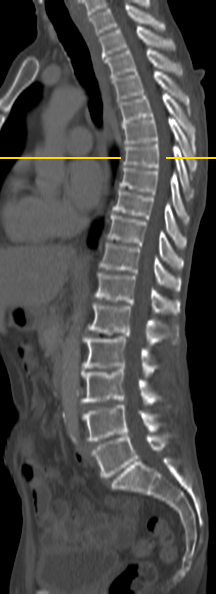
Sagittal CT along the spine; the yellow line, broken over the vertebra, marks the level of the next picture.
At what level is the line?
The slice is at T7.
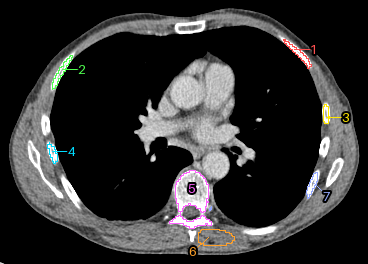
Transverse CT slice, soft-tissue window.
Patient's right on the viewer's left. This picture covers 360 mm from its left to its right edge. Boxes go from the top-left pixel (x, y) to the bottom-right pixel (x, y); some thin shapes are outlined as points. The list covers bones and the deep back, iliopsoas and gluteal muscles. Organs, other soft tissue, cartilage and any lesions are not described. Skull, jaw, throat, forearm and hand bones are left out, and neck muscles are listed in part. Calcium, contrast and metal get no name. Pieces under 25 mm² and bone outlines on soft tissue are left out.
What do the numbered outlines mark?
1: left rib 4
2: right rib 4
3: left rib 5
4: right rib 6
5: T7
6: left paraspinal muscles
7: left rib 7
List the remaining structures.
Part of T6: (189, 230) to (195, 240)
Left rib 6: (320, 138) to (328, 157)
Left rib 8: (244, 227) to (272, 233)
Right rib 5: (43, 116) to (49, 135)
Right rib 7: (63, 178) to (78, 208)
Sternum: (175, 21) to (205, 33)
Left scapula: (327, 158) to (342, 185)
Right scapula: outline (29, 142) (32, 143) (39, 154) (39, 164) (44, 177) (61, 193) (61, 196) (58, 196) (44, 181) (39, 170) (31, 161) (28, 154)
Right paraspinal muscles: (144, 226) to (186, 245)